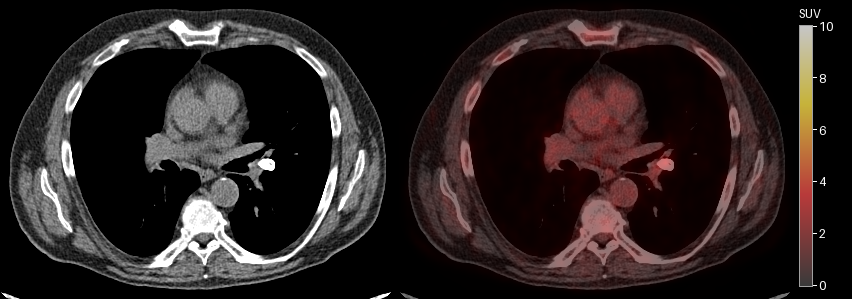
PET/CT with FDG, axial view; left: CT; right: fused PET/CT.
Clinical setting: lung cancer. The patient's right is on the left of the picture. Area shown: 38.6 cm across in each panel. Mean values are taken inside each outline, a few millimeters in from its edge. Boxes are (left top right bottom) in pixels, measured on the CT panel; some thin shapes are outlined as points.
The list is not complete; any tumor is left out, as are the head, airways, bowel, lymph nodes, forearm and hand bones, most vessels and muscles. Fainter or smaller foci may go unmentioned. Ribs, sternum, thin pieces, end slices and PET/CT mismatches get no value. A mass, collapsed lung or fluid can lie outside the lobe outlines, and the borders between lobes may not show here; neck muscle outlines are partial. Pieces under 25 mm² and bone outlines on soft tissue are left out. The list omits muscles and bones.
The slice passes through the chest.
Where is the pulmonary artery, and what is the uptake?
At (149 145 190 162) and (254 162 274 178); mean SUV 1.7.
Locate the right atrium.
At (166 93 178 113).
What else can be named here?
Upper lobe of the left lung: (203 46 330 196); mean SUV 0.3
Upper lobe of the right lung: outline 143,49 193,51 199,56 176,82 170,79 152,81 131,64 121,65 108,75 100,89 100,108 106,118 130,135 143,152 145,168 123,174 86,201 72,156 71,128 75,106 87,83 104,63; mean SUV 0.3
Pulmonary trunk: (204 78 237 116); mean SUV 1.5
Aorta: (174 99 208 131) and (211 177 239 207); mean SUV 1.8
Middle lobe of the right lung: (100 65 174 151); mean SUV 0.3
Lower lobe of the right lung: (86 169 199 255); mean SUV 0.4
Lower lobe of the left lung: (229 171 320 253); mean SUV 0.4